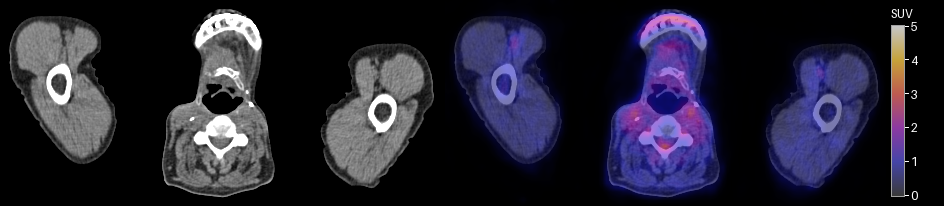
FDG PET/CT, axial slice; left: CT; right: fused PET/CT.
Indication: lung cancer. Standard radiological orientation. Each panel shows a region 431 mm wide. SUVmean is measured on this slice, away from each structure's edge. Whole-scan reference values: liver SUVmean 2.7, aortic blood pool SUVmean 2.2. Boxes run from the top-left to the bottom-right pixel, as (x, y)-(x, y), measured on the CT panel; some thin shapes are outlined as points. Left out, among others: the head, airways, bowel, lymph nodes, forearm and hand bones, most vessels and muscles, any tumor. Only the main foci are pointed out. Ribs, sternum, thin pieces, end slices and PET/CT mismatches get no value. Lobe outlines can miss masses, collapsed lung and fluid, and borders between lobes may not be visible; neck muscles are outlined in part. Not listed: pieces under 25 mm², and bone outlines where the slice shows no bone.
Level of the middle cervical spine.
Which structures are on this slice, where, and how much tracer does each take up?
Structures:
Left humerus: (368, 94)-(395, 132); SUVmean 0.6
Right humerus: (47, 63)-(71, 105); SUVmean 0.9
Cervical vertebrae (parts of two levels): (212, 116)-(230, 126) and outline (209, 122) (216, 134) (208, 134) (207, 138) (216, 149) (225, 149) (231, 143) (234, 136) (226, 133) (232, 124) (235, 126) (234, 136) (244, 135) (247, 138) (245, 145) (231, 146) (221, 158) (217, 157) (207, 143) (197, 143) (194, 140) (196, 133) (206, 132)